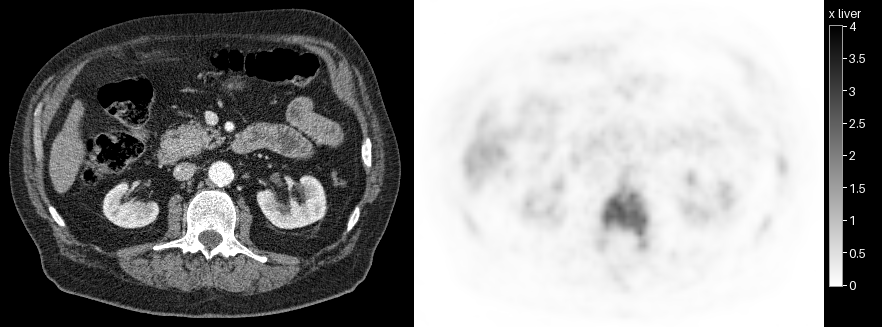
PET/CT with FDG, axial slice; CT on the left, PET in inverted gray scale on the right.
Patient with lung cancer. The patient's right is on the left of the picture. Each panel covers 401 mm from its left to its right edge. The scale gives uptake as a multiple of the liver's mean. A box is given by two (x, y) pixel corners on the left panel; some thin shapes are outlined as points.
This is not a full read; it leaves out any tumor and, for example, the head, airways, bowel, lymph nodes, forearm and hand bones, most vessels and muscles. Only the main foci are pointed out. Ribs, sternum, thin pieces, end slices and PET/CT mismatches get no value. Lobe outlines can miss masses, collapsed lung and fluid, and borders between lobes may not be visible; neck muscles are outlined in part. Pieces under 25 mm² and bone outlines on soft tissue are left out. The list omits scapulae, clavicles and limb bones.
Abdominal level.
Left kidney (256, 176)-(325, 228): mean uptake 0.5 times the liver's. The right kidney is at (102, 183)-(158, 228), mean uptake 0.6 times the liver's. Liver (49, 99)-(84, 192): mean uptake on this slice 0.9 times the whole liver's mean. The pancreas is at (175, 121)-(221, 155), mean uptake 0.5 times the liver's. The stomach is at (224, 76)-(245, 89). The aorta is at (209, 161)-(232, 185), mean uptake 0.5 times the liver's. Inferior vena cava, (173, 163)-(195, 180), mean uptake 0.4 times the liver's. Left deep back muscles, (215, 257)-(291, 292), mean uptake 0.2 times the liver's. Right deep back muscles, (125, 252)-(203, 288), mean uptake 0.2 times the liver's. Left psoas: (239, 203)-(249, 237). The right psoas is at (167, 198)-(180, 234), mean uptake 0.3 times the liver's. Vertebra outline (207, 190) (228, 195) (234, 207) (232, 234) (235, 240) (258, 257) (265, 257) (265, 262) (245, 252) (226, 256) (218, 251) (207, 259) (201, 249) (182, 251) (180, 246) (153, 248) (180, 240) (187, 234) (190, 203) (196, 195): mean uptake 1.8 times the liver's. Right rib at (50, 206)-(63, 225). Left ribs: (361, 138)-(371, 165) and (349, 207)-(358, 229).